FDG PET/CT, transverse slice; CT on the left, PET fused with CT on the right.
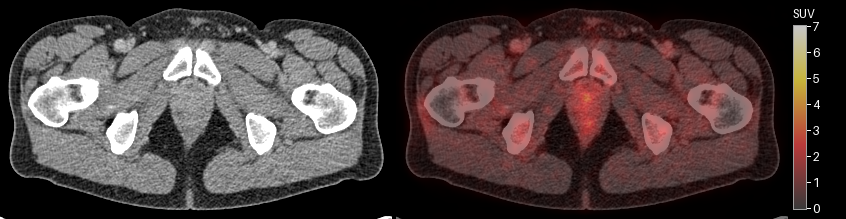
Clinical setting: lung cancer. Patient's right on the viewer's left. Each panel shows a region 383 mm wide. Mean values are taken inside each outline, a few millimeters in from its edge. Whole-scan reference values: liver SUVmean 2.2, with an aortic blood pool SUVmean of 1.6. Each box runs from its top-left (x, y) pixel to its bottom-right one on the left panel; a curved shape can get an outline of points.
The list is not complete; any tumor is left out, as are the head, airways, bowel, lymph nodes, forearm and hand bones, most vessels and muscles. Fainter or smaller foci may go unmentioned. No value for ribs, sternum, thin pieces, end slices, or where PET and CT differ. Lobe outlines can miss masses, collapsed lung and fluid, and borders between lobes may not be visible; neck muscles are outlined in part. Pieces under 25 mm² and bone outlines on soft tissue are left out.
Pelvic level.
Right femoral artery at (115, 39) to (123, 47). Left gluteus maximus (207, 133) to (358, 192): SUVmean about 0.6. The right gluteus maximus is at (32, 128) to (172, 192), SUVmean about 0.6. Left iliopsoas (284, 55) to (312, 78): SUVmean about 0.8. Right iliopsoas (76, 45) to (109, 70): SUVmean about 0.9. Left ischium (246, 113) to (275, 154): SUVmean about 1.5. Left pubic bone (193, 47) to (220, 86): SUVmean about 1.7. The right ischium is at (107, 111) to (137, 154), SUVmean about 1.5. Right pubic bone, (164, 47) to (191, 81), SUVmean about 1.4. Left femur (291, 83) to (356, 133): SUVmean about 0.7. Right femur, (28, 77) to (100, 126), SUVmean about 0.7.